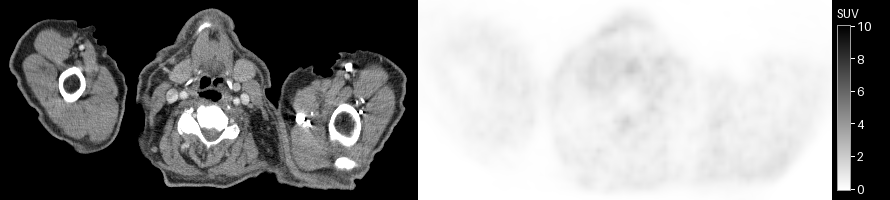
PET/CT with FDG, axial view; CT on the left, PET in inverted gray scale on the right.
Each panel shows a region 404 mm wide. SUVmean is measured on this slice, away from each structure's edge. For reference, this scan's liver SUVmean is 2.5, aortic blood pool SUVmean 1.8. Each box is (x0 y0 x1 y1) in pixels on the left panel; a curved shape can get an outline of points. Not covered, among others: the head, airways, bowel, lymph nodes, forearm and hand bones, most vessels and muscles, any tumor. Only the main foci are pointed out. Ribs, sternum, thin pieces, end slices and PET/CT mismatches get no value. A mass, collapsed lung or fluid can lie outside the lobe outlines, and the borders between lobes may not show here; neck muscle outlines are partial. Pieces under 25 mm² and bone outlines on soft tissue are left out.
Level of the middle cervical spine.
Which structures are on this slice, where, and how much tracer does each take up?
[{"structure": "left humerus", "location": "(329 103 360 145)", "uptake": "mean SUV 0.6"}, {"structure": "right humerus", "location": "(59 66 85 101)", "uptake": "mean SUV 0.6"}, {"structure": "left scapula", "location": "(337 157 354 168)"}, {"structure": "cervical vertebrae (parts of two levels)", "location": "(199 106 224 125) and outline 190,109 192,112 189,115 197,125 197,116 201,114 205,125 199,124 198,128 206,142 215,142 222,135 226,128 216,126 221,125 225,117 225,127 238,126 238,135 206,145 190,127 182,125 179,132 180,117 and (182 126 192 132)", "uptake": "mean SUV 0.7"}]